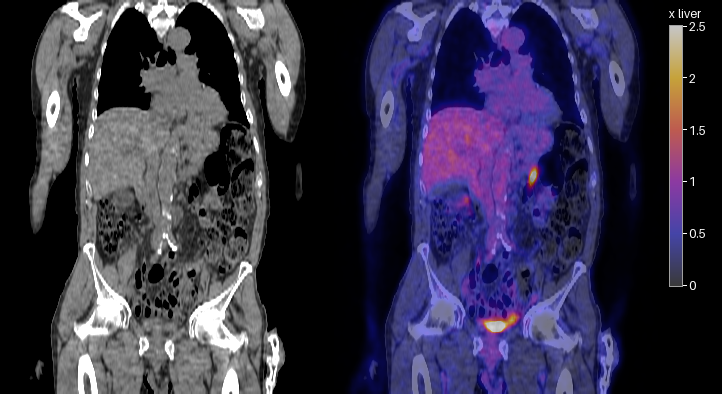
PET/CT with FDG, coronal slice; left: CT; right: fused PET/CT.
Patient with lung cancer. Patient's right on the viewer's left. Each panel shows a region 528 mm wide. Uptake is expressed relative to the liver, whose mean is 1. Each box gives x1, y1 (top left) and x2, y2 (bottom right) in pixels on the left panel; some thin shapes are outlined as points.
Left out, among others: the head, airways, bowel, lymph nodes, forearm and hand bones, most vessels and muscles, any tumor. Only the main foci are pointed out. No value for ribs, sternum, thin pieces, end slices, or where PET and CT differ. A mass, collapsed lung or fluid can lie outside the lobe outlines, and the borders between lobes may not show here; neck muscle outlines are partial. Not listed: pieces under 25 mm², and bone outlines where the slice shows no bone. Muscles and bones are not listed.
The plane lies in the middle of the trunk.
Anatomy and uptake:
Bladder: x1=143 y1=319 x2=176 y2=330; peak above the display maximum of 2.5 x liver
Liver: x1=89 y1=106 x2=168 y2=199; here 1.0 times the whole liver's mean
Lower lobe of the right lung: x1=105 y1=100 x2=148 y2=108
Middle lobe of the right lung: x1=98 y1=78 x2=150 y2=112; about 0.3 x liver
Upper lobe of the left lung: x1=176 y1=3 x2=248 y2=124; about 0.2 x liver
Upper lobe of the right lung: x1=100 y1=9 x2=160 y2=80; about 0.2 x liver
Pancreas: x1=188 y1=153 x2=207 y2=165; about 0.6 x liver
Stomach with its contents: x1=183 y1=128 x2=218 y2=152; about 0.7 x liver
Heart muscle: outline 202,88 212,88 222,100 226,115 219,124 203,127 202,124 193,124 192,121 188,121 186,118 185,109 193,119 198,119 199,122 210,122 211,119 216,119 219,115 216,100 213,99 211,93 207,93
Left atrium: x1=161 y1=78 x2=198 y2=105; about 0.8 x liver
Right atrium: x1=153 y1=97 x2=174 y2=115; about 0.8 x liver
Left ventricle: x1=187 y1=91 x2=218 y2=121; about 0.7 x liver
Aorta: x1=158 y1=141 x2=178 y2=234 and x1=168 y1=28 x2=190 y2=49; about 0.8 x liver
Right iliac artery: x1=150 y1=241 x2=161 y2=262 and x1=129 y1=278 x2=132 y2=287
Left external iliac vein: x1=197 y1=297 x2=201 y2=302
Right iliac vein: x1=127 y1=288 x2=132 y2=296 and x1=152 y1=241 x2=157 y2=249
IVC: x1=144 y1=153 x2=160 y2=218; about 0.8 x liver
Pulmonary artery: x1=146 y1=69 x2=174 y2=80 and x1=177 y1=56 x2=191 y2=68; about 0.7 x liver
Increased uptake in or close to the bladder lies at x1=151 y1=322 x2=172 y2=330 and x1=175 y1=316 x2=179 y2=321; highest among them: peak above the display maximum of 2.5 x liver.
Further areas of uptake in the abdomen or pelvis: x1=196 y1=169 x2=202 y2=183; peak above the display maximum of 2.5 x liver.